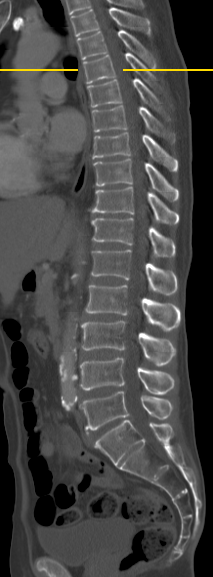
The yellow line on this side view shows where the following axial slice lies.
The line runs through the body of T6.
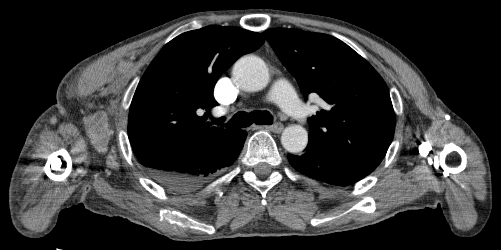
Transverse CT slice, soft-tissue window.
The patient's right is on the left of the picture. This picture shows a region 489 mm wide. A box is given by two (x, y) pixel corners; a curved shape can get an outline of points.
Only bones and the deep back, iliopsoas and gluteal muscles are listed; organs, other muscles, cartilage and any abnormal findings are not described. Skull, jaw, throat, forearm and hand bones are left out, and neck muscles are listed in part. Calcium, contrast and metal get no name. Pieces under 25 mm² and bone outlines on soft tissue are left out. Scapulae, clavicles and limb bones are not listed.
The T6 vertebra is at (244, 131)-(280, 164) and outline (244, 174) (258, 182) (274, 179) (278, 174) (282, 178) (273, 184) (263, 196) (259, 190) (244, 179). Part of T7 at (246, 171)-(254, 178). The left 3rd rib is at (332, 33)-(365, 56). Left 4th rib at (390, 88)-(402, 113). Left 5th rib: (386, 142)-(397, 166). Left 6th rib: (353, 177)-(376, 193). Left 7th rib at (285, 168)-(294, 178). Right 3rd rib: (166, 20)-(198, 41). Right 4th rib at (123, 77)-(138, 107). Right 5th rib: (119, 131)-(131, 164). Right 6th rib at (141, 179)-(165, 198). Right 7th rib: (211, 167)-(240, 191). Sternum at (240, 14)-(270, 31). The left deep back muscles are at (270, 185)-(308, 213). The right deep back muscles are at (220, 187)-(259, 215).